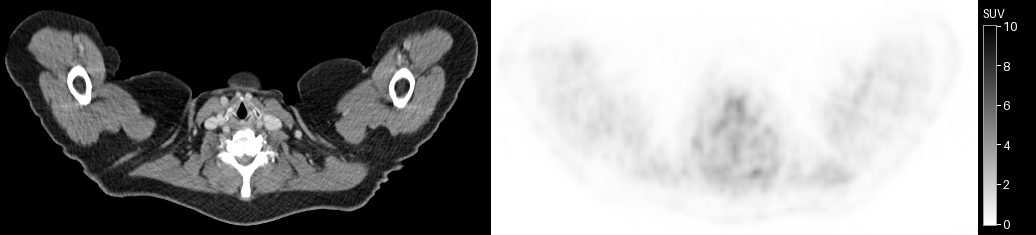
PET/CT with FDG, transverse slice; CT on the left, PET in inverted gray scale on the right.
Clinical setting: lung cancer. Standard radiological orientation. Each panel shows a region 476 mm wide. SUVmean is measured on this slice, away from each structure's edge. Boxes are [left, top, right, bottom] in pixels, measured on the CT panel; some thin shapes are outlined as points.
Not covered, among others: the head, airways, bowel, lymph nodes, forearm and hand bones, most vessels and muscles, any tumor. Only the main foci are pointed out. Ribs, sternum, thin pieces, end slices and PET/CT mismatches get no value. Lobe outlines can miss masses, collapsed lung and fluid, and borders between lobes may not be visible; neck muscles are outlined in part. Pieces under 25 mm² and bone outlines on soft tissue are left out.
Lower neck.
| Structure | Location | Uptake |
|---|---|---|
| right thyroid lobe | [217, 113, 224, 124] | - |
| left deep back muscles (part) | [252, 168, 283, 191] | SUVmean 1.9 outside the focus |
| right deep back muscles (part) | [208, 166, 239, 190] | SUVmean 2.1 |
| left humerus | [389, 67, 414, 108] | SUVmean 0.9 |
| right humerus | [67, 65, 91, 104] | SUVmean 0.9 |
| cervical vertebrae (parts of two levels) | [226, 131, 262, 153] and [251, 146, 259, 153] and outline 228,149 234,152 230,154 240,166 250,166 260,152 271,151 276,154 273,161 268,158 253,169 248,177 248,196 241,195 243,174 230,161 224,161 218,156 221,152 230,154 | SUVmean 2.6 |
A focus of increased uptake lies in the left deep back muscles, at [262, 171, 269, 175]; peak SUV 4.2 in this picture.